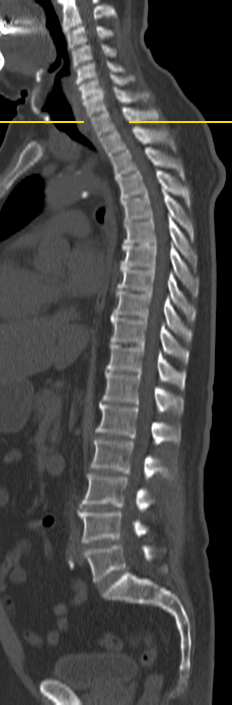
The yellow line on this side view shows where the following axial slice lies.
The slice is at T1.
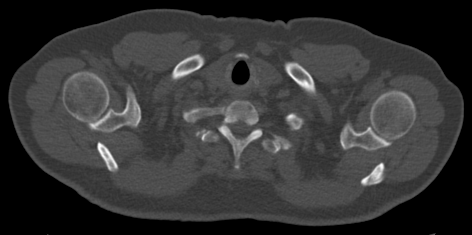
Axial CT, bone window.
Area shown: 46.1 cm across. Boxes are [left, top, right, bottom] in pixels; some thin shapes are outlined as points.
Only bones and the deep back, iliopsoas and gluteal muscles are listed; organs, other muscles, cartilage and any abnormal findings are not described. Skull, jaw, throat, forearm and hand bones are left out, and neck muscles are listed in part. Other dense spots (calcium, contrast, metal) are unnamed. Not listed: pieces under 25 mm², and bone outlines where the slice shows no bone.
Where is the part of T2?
At [262, 140, 279, 152] and [202, 130, 216, 142] and [251, 129, 261, 134].
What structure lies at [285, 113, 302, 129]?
Left rib 1.
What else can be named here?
Left paraspinal muscles: [243, 144, 272, 174]
Left clavicle: [284, 61, 315, 95]
Left scapula: [340, 122, 392, 150] and [361, 162, 385, 185]
Right rib 1: [183, 108, 219, 122]
Right humerus: [62, 71, 109, 124]
T1: outline 235,101 250,103 258,119 251,125 241,120 224,125 240,140 250,133 260,134 243,148 237,168 233,147 218,129 223,124 228,106
Right scapula: [86, 89, 140, 133] and [97, 142, 117, 171]
Right rib 2: [195, 129, 204, 135]
Left rib 2: [274, 135, 291, 148]
Left humerus: [370, 90, 415, 141]
Right clavicle: [171, 54, 204, 81]
Right paraspinal muscles: [202, 141, 230, 169]